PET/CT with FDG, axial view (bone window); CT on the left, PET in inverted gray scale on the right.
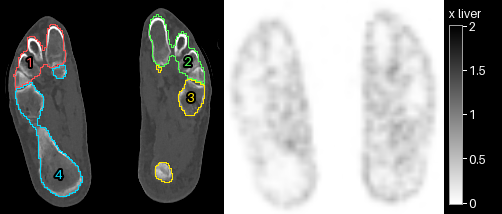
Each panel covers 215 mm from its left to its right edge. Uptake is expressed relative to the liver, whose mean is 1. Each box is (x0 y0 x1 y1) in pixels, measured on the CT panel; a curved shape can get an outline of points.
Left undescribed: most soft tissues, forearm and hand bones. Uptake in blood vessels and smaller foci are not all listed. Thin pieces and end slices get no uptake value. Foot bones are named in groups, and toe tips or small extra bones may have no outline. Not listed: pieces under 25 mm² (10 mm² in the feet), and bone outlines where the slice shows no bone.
The slice passes through the ankles or feet.
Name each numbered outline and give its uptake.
1: right metatarsals, about 0.1 x liver
2: left metatarsals, about 0.1 x liver
3: left tarsal bones, about 0.1 x liver
4: right tarsal bones, about 0.1 x liver